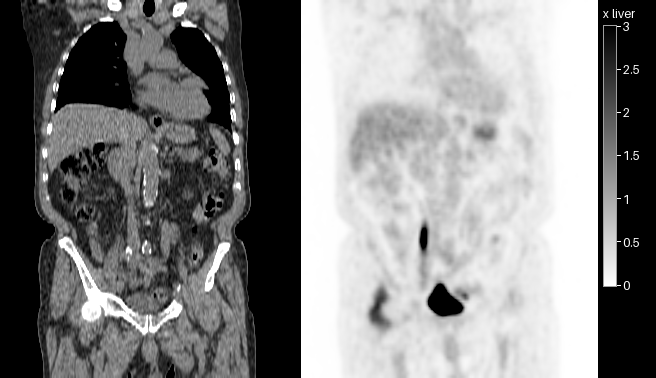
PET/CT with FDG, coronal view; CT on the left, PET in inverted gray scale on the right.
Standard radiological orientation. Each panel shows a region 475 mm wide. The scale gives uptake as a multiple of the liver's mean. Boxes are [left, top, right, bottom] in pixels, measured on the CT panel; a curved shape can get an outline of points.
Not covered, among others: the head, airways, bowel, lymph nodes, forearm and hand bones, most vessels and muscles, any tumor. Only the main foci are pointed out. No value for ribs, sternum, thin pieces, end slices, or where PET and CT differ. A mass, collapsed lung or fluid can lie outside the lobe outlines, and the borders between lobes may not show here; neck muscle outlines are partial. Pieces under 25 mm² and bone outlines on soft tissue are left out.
The plane lies in the middle of the trunk.
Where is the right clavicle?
At [108, 0, 120, 8].
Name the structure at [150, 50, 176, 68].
Pulmonary artery, mean uptake 0.8 times the liver's.
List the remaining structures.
Left thyroid lobe: [152, 9, 164, 24]
Right iliac vein: [116, 284, 123, 293]
Urinary bladder: [127, 294, 158, 315]; peak above 3 times the liver's mean, the top of the scale
Left gluteus minimus: [219, 259, 228, 283]
Left common iliac vein: [135, 244, 138, 249]
Left upper lobe: [171, 28, 229, 118]; mean uptake 0.2 times the liver's
Left external iliac or femoral vein: [173, 287, 180, 299]
Stomach: [161, 122, 194, 143]; mean uptake 1.2 times the liver's
Inferior vena cava: [121, 131, 136, 193] and [128, 206, 137, 236] and [128, 112, 140, 127] and [139, 103, 142, 108]; mean uptake 0.8 times the liver's
Right thyroid lobe: [132, 0, 144, 18]
Right common iliac vein: [128, 241, 132, 246]
Right iliac artery: [122, 247, 131, 258] and [117, 281, 120, 283]
Left iliopsoas: [180, 253, 219, 333]; mean uptake 0.3 times the liver's
Portal and splenic vein: [171, 150, 175, 155]
Right upper lobe: [64, 22, 125, 71]; mean uptake 0.3 times the liver's
Left ribs: [182, 22, 195, 27] and [205, 34, 209, 40] and [216, 47, 220, 55] and [222, 62, 227, 71] and [226, 78, 229, 83] and [230, 94, 234, 102] and [230, 109, 235, 121] and [233, 131, 237, 143] and [236, 159, 239, 171] and [236, 184, 240, 186]
Left clavicle: [173, 3, 185, 15]
Pancreas: [175, 147, 201, 161]; mean uptake 0.5 times the liver's
Left kidney: [184, 191, 193, 199]
Spleen: [208, 125, 229, 152]; mean uptake 0.5 times the liver's
Left lower lobe: [208, 112, 230, 130]
Right femur: [82, 300, 101, 321]; mean uptake 0.4 times the liver's
Right ribs: [101, 19, 112, 21] and [84, 25, 89, 30] and [71, 37, 76, 46] and [64, 53, 67, 61] and [59, 69, 63, 74] and [53, 84, 57, 93] and [51, 100, 55, 111] and [48, 125, 51, 133] and [42, 147, 46, 158] and [43, 175, 47, 180]
Aorta: [141, 141, 159, 205] and [140, 31, 163, 58]; mean uptake 0.8 times the liver's
Left ilium: outline 220,244 228,244 228,249 221,256 218,268 213,272 212,286 209,287 209,290 205,290 206,278 213,268; mean uptake 0.4 times the liver's
Right iliopsoas: [82, 250, 117, 293] and [79, 325, 95, 346]; mean uptake 0.4 times the liver's
Liver: [48, 103, 147, 171]; here 1.1 times the whole liver's mean
Right gluteus medius: [50, 262, 66, 305]; mean uptake 0.3 times the liver's
Left atrium: [143, 75, 177, 108]; mean uptake 0.7 times the liver's
Myocardium: outline 184,78 198,78 199,81 202,81 210,106 207,115 203,115 202,118 187,118 186,121 181,121 180,118 173,118 170,115 170,112 177,112 178,116 189,116 190,112 197,112 201,108 194,84 184,83 181,86 181,81; mean uptake 0.5 times the liver's
Left adrenal gland: [165, 156, 172, 161]
Left common iliac artery: [142, 241, 150, 255]
Right gluteus minimus: [64, 253, 77, 296]; mean uptake 0.4 times the liver's
Left ventricle: [171, 84, 200, 115]; mean uptake 0.8 times the liver's
Right middle lobe: [58, 69, 128, 99]; mean uptake 0.3 times the liver's
Right lower lobe: [56, 91, 131, 108]; mean uptake 0.4 times the liver's
Left pubic bone: outline 173,300 176,303 180,303 181,308 178,315 163,321 157,330 151,333 149,330 149,316 160,316 161,312 164,312; mean uptake 0.6 times the liver's
Right ilium, acetabulum and pubic bone: outline 63,237 68,237 68,240 73,244 77,255 83,262 86,271 95,284 96,290 100,294 112,294 113,297 118,297 123,305 131,309 132,312 137,312 138,316 146,316 147,330 145,333 142,333 138,327 135,327 131,321 127,321 122,315 105,315 104,309 89,299 75,259 63,246 60,246 59,241 62,241; mean uptake 0.6 times the liver's
Left iliac or femoral artery: [173, 284, 180, 290]
On PET there is increased uptake at [127, 284, 162, 315], in or next to the urinary bladder (peak above 3 times the liver's mean, the top of the scale).
There is also increased uptake at [70, 294, 82, 321] and [119, 225, 126, 252] (highest among them: peak above 3 times the liver's mean, the top of the scale), outside the named organs.